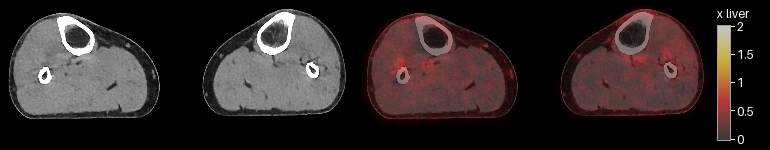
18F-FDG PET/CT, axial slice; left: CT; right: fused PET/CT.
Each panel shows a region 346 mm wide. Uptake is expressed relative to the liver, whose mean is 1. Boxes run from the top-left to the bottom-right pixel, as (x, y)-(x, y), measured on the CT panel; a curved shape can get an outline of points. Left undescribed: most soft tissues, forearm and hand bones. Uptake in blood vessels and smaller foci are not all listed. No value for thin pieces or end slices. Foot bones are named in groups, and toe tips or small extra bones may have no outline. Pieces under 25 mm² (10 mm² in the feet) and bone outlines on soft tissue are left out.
Lower legs.
Left fibula: (307, 62)-(319, 77). The right fibula is at (38, 67)-(51, 83). The left tibia is at (257, 12)-(295, 55), about 0.1 x liver. Right tibia (56, 15)-(94, 55): about 0.1 x liver.